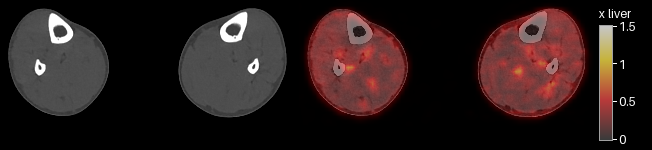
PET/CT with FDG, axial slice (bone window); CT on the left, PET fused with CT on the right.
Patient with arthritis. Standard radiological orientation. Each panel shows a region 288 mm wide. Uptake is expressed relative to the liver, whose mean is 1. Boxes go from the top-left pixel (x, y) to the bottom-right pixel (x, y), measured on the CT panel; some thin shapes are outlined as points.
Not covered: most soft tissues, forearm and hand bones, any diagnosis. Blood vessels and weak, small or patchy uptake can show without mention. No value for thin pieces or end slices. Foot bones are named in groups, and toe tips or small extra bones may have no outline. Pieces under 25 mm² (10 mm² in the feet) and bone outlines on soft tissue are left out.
Lower legs.
Outlined structures:
- Left fibula: (247, 58) to (260, 73)
- Right fibula: (34, 58) to (45, 75)
- Left tibia: (219, 10) to (248, 43); about 0.1 x liver
- Right tibia: (47, 11) to (72, 44); about 0.1 x liver